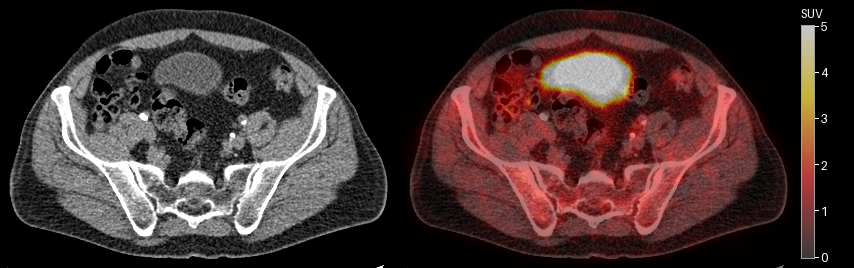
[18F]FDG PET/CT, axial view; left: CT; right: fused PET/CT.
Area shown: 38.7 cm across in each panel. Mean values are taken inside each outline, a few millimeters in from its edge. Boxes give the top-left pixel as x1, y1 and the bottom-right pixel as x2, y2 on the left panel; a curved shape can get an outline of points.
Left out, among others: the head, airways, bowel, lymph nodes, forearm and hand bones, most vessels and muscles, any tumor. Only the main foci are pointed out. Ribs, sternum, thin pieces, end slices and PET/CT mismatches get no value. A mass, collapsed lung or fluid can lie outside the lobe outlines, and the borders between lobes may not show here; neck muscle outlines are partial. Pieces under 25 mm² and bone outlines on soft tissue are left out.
Pelvic level.
[{"structure": "bladder", "location": "x1=152 y1=52 x2=214 y2=93", "uptake": "peak above the display maximum of SUV 5"}, {"structure": "left iliac artery", "location": "x1=239 y1=115 x2=247 y2=123"}, {"structure": "right iliac artery", "location": "x1=139 y1=112 x2=147 y2=120"}, {"structure": "left iliac vein", "location": "x1=233 y1=133 x2=246 y2=149"}, {"structure": "right iliac vein", "location": "x1=142 y1=122 x2=155 y2=141"}, {"structure": "left paraspinal muscles", "location": "x1=202 y1=219 x2=230 y2=235", "uptake": "mean SUV 0.9"}, {"structure": "right paraspinal muscles", "location": "x1=159 y1=216 x2=187 y2=235", "uptake": "mean SUV 0.7"}, {"structure": "left gluteus maximus", "location": "x1=259 y1=190 x2=333 y2=235", "uptake": "mean SUV 0.7"}, {"structure": "right gluteus maximus", "location": "x1=56 y1=193 x2=127 y2=237", "uptake": "mean SUV 0.7"}, {"structure": "left gluteus medius", "location": "outline 340,115 349,122 355,158 352,171 335,182 307,186 274,200 280,184 293,170 330,146", "uptake": "mean SUV 0.8"}, {"structure": "right gluteus medius", "location": "x1=33 y1=132 x2=116 y2=202", "uptake": "mean SUV 0.8"}, {"structure": "left gluteus minimus", "location": "x1=313 y1=119 x2=332 y2=152"}, {"structure": "right gluteus minimus", "location": "outline 50,109 55,110 59,132 65,143 87,163 76,163 59,151 51,134 48,120", "uptake": "mean SUV 0.9"}, {"structure": "left iliopsoas muscle", "location": "x1=245 y1=95 x2=316 y2=158", "uptake": "mean SUV 0.9"}, {"structure": "right iliopsoas muscle", "location": "x1=74 y1=109 x2=142 y2=158", "uptake": "mean SUV 1.0"}, {"structure": "left iliac bone", "location": "outline 319,84 335,92 326,110 323,138 315,148 284,170 255,228 242,234 237,231 234,216 239,211 237,204 240,199 251,188 257,164 283,159 307,138 317,114", "uptake": "mean SUV 1.4"}, {"structure": "right iliac bone", "location": "outline 60,86 70,89 70,111 82,143 100,158 132,162 129,168 136,185 149,199 155,212 155,225 150,234 140,235 133,228 102,170 66,143 62,118 51,97", "uptake": "mean SUV 1.5"}, {"structure": "sacrum", "location": "x1=133 y1=162 x2=255 y2=228", "uptake": "mean SUV 1.2"}]
On PET there is increased uptake at x1=143 y1=54 x2=229 y2=103, in or next to the bladder (peak above the display maximum of SUV 5).